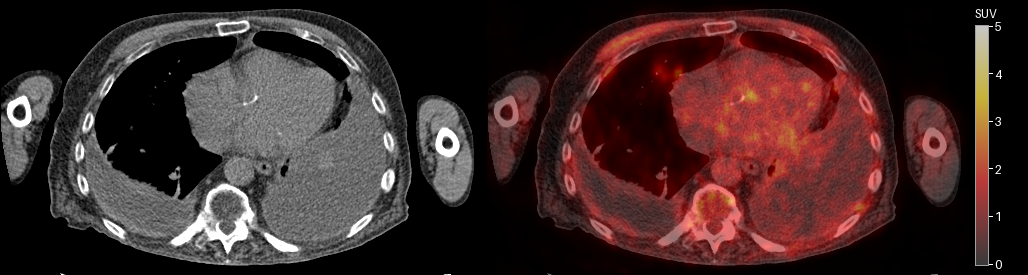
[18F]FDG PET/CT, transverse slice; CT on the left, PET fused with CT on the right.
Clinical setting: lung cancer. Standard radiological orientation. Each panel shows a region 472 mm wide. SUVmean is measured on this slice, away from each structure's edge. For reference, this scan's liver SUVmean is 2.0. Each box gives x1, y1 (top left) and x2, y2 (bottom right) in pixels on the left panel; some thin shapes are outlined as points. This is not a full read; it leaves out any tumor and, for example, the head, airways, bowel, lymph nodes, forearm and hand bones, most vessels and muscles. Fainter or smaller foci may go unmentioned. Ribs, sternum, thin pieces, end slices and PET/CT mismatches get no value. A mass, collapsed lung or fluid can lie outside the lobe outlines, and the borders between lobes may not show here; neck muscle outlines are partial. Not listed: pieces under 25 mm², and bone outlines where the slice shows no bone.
Thoracic level.
[{"structure": "right lower lobe", "location": "x1=95 y1=106 x2=220 y2=197", "uptake": "SUVmean 0.5, well below the liver"}, {"structure": "right middle lobe", "location": "x1=95 y1=37 x2=234 y2=124", "uptake": "SUVmean 0.5, well below the liver"}, {"structure": "left upper lobe", "location": "outline 258,32 283,32 316,43 333,55 339,69 340,60 348,72 337,77 308,57 258,44 254,41", "uptake": "SUVmean 0.6, well below the liver"}, {"structure": "right upper lobe", "location": "x1=160 y1=38 x2=223 y2=51"}, {"structure": "myocardium", "location": "outline 300,66 319,66 330,72 336,82 336,101 327,121 307,142 290,150 280,150 277,145 299,134 320,113 326,101 323,78 313,73 301,74 273,96 254,99 254,95", "uptake": "SUVmean 1.7, similar to the liver"}, {"structure": "left atrium", "location": "x1=228 y1=120 x2=274 y2=150", "uptake": "SUVmean 1.6, below the liver"}, {"structure": "right atrium", "location": "x1=183 y1=67 x2=239 y2=147", "uptake": "SUVmean 1.2, below the liver"}, {"structure": "left ventricle", "location": "x1=248 y1=74 x2=325 y2=144", "uptake": "SUVmean 1.7, similar to the liver"}, {"structure": "right ventricle", "location": "x1=223 y1=51 x2=300 y2=96", "uptake": "SUVmean 1.4, below the liver"}, {"structure": "aorta", "location": "x1=224 y1=157 x2=253 y2=185", "uptake": "SUVmean 1.5, below the liver"}, {"structure": "inferior vena cava", "location": "x1=200 y1=138 x2=223 y2=150"}, {"structure": "left deep back muscles", "location": "x1=234 y1=242 x2=274 y2=264", "uptake": "SUVmean 0.9"}, {"structure": "right deep back muscles", "location": "x1=181 y1=243 x2=222 y2=261", "uptake": "SUVmean 0.8"}, {"structure": "left humerus", "location": "x1=435 y1=127 x2=458 y2=156", "uptake": "SUVmean 1.0"}, {"structure": "right humerus", "location": "x1=7 y1=96 x2=31 y2=126", "uptake": "SUVmean 0.7"}, {"structure": "sternum", "location": "x1=215 y1=20 x2=249 y2=35"}, {"structure": "vertebra", "location": "x1=195 y1=185 x2=251 y2=251", "uptake": "SUVmean 1.9"}, {"structure": "right ribs", "location": "x1=127 y1=45 x2=146 y2=61 and x1=100 y1=77 x2=113 y2=96 and x1=83 y1=114 x2=93 y2=131 and x1=75 y1=143 x2=83 y2=161 and x1=78 y1=175 x2=88 y2=194 and x1=104 y1=220 x2=125 y2=238 and x1=172 y1=221 x2=200 y2=244"}, {"structure": "left ribs", "location": "x1=310 y1=36 x2=317 y2=42 and x1=340 y1=49 x2=359 y2=70 and x1=372 y1=94 x2=385 y2=113 and x1=385 y1=132 x2=393 y2=150 and x1=381 y1=169 x2=393 y2=191 and x1=346 y1=214 x2=371 y2=236 and x1=250 y1=220 x2=296 y2=250"}]